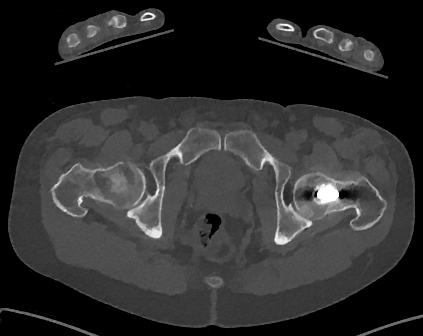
CT, axial slice, bone window.
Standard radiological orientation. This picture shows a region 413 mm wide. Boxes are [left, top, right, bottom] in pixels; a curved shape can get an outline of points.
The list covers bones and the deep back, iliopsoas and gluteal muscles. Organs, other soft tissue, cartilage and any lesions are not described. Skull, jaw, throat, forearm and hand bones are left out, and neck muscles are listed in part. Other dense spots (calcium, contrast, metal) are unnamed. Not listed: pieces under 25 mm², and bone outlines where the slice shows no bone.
The slice passes through the pelvis.
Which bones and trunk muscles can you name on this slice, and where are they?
| Structure | Location |
|---|---|
| left acetabulum, ischium and pubic bone | outline 239,130 253,131 271,156 289,166 290,175 283,189 284,201 298,206 312,217 312,225 287,244 274,242 277,227 274,166 267,161 259,170 250,169 240,156 224,150 225,134 |
| right acetabulum, ischium and pubic bone | outline 193,127 215,130 220,136 220,147 204,153 189,165 179,164 179,157 175,155 167,160 161,200 161,236 148,238 127,218 128,208 147,196 155,195 156,182 148,167 151,160 172,150 |
| coccyx or lowest sacrum | [207, 275, 221, 287] |
| left femur | [294, 171, 387, 230] |
| right femur | [50, 162, 146, 218] |
| left gluteus maximus | [243, 232, 379, 294] |
| right gluteus maximus | [47, 215, 188, 293] |
| left iliopsoas | [312, 141, 339, 168] |
| right iliopsoas | [103, 131, 134, 156] |